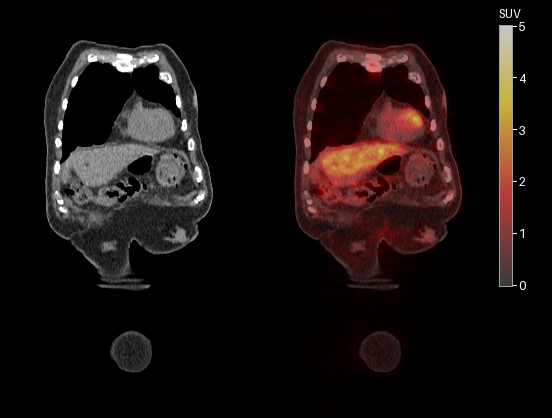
FDG PET/CT, coronal view; CT on the left, PET fused with CT on the right.
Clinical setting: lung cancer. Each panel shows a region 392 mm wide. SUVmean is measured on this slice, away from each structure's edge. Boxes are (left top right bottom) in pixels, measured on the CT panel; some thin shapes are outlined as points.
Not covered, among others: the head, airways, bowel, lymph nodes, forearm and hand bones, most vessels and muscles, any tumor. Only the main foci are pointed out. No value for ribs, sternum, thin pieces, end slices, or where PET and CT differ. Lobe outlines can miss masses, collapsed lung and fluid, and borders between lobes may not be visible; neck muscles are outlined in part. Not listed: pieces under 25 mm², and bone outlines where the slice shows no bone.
The plane lies in the front part of the trunk.
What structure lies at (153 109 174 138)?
Myocardium.
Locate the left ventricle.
At (159 118 171 134).
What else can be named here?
Right ventricle: (125 103 163 141); SUVmean 1.2
Right ribs: (88 56 93 61) and (72 77 77 85) and (62 99 66 110) and (59 122 63 128) and (56 139 61 145) and (55 161 59 173)
Sternum: (114 54 133 72)
Stomach: (125 156 154 171); SUVmean 0.4
Left ribs: (155 56 157 61) and (159 73 171 83) and (175 96 179 108) and (181 120 185 128) and (188 139 193 149) and (195 167 199 173)
Left upper lobe: (133 67 179 115); SUVmean 0.3
Right middle lobe: (62 99 124 158); SUVmean 0.4
Right upper lobe: (66 64 132 111); SUVmean 0.3
Liver: (62 144 157 186); SUVmean 2.4